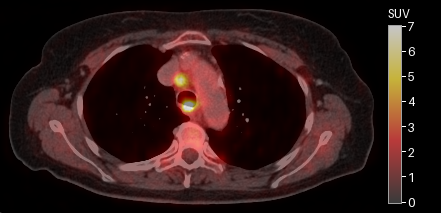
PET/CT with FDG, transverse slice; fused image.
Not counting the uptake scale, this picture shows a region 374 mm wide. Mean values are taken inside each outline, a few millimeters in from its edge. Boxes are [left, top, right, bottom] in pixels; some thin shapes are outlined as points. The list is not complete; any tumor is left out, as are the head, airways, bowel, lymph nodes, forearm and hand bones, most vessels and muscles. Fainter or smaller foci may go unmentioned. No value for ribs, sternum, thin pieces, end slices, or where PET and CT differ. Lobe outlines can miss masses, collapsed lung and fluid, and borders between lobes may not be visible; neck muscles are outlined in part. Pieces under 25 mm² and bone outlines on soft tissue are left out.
Thoracic level.
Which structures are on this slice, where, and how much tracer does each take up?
Left lower lobe at [225, 159, 267, 168]. The left upper lobe is at [208, 47, 304, 163], SUVmean 0.3. Right upper lobe, [83, 45, 187, 161], SUVmean 0.4. Aorta, [194, 62, 227, 126], SUVmean 1.6. Left deep back muscles [193, 170, 222, 186]: SUVmean 0.7. Right deep back muscles, [153, 169, 182, 185], SUVmean 0.8. Left scapula: outline 325,131 329,131 331,135 313,156 302,167 285,176 273,186 272,184 276,180 293,171 311,155 319,142 321,134. Right scapula: outline 52,120 56,120 60,123 68,141 73,147 80,154 99,168 110,179 105,180 102,177 101,173 93,164 80,157 72,150 63,135 60,132 54,131 51,128 49,123. Sternum at [167, 31, 209, 47]. Vertebrae (parts of two levels) at outline 188,124 198,125 204,132 202,154 218,164 221,172 214,172 201,164 186,168 178,163 157,171 160,161 179,151 179,132 and [183, 173, 190, 186]. The right ribs are at [103, 45, 129, 63] and [77, 96, 82, 118] and [86, 138, 99, 155] and outline 174,141 176,142 175,151 163,157 149,169 122,168 122,165 147,161 161,155. The left ribs are at [243, 42, 265, 55] and [299, 76, 307, 94] and [305, 113, 312, 134] and [204, 142, 215, 158] and [276, 150, 296, 171].
There is a focus of increased uptake in the chest, near the midline, next to the right upper lobe and the aorta (peak above SUV 7, the top of the scale), at [180, 98, 197, 113]. A focus of increased uptake lies in the chest, near the midline, next to the aorta, at [173, 72, 189, 89]; peak SUV 6.6 in this picture.